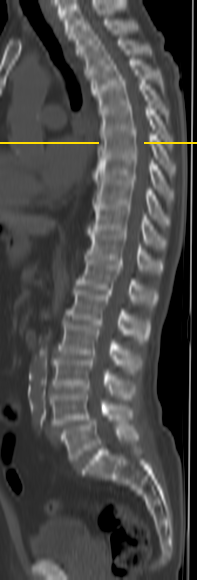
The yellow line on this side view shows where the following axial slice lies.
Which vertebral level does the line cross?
Level: T7.
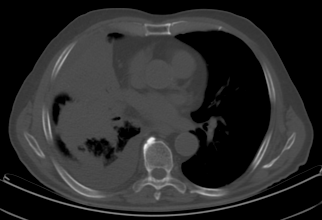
CT, axial slice, bone window.
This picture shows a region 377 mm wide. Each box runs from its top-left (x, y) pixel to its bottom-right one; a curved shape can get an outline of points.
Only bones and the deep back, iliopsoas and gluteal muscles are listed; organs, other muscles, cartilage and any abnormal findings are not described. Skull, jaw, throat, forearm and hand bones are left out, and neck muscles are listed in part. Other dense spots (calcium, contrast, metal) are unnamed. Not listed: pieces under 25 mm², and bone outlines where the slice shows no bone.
The part of T6 is at (154, 190) to (159, 199). The T7 vertebra is at (132, 141) to (185, 192). The left 5th rib is at (264, 68) to (274, 102). The left 6th rib is at (252, 136) to (269, 170). Left 7th rib: (189, 185) to (225, 196). Right 5th rib at (51, 43) to (74, 77). Right 6th rib: (42, 110) to (52, 142). Right 7th rib: outline (54, 164) (77, 183) (104, 196) (91, 197) (76, 191) (62, 178). Sternum at (143, 23) to (172, 34). Left scapula at (263, 133) to (295, 167). The right scapula is at (25, 133) to (44, 156). Left deep back muscles at (162, 188) to (188, 201). The right deep back muscles are at (127, 187) to (153, 201).